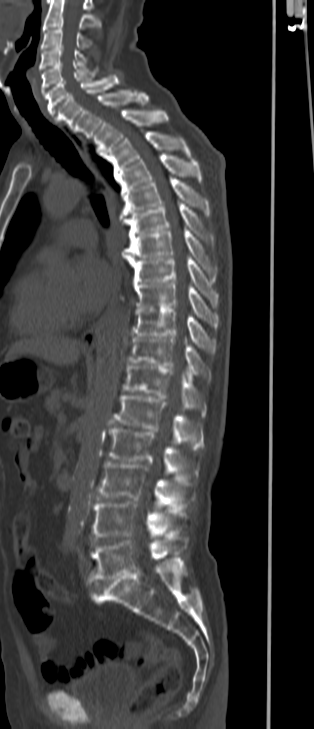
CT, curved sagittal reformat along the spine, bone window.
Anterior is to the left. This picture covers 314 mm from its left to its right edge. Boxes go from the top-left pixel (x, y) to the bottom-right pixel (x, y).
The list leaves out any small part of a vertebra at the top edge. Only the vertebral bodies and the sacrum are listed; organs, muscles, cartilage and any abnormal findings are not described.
C2 at (42, 0) to (63, 29) (cut by the top edge). C3: (44, 30) to (62, 47). C4: (42, 49) to (60, 65). The C5 vertebra is at (42, 69) to (60, 85). C6: (47, 87) to (65, 105). C7: (59, 97) to (79, 123). The T1 vertebra is at (75, 112) to (99, 135). The T2 vertebra is at (95, 125) to (121, 152). T3: (106, 143) to (137, 170). The T4 vertebra is at (117, 164) to (149, 189). T5 at (124, 186) to (159, 211). T6: (131, 210) to (166, 233). The T7 vertebra is at (131, 231) to (172, 257). The T8 vertebra is at (135, 260) to (174, 281). T9: (137, 285) to (175, 308). The T10 vertebra is at (137, 309) to (175, 335). T11 at (133, 339) to (172, 365). The T12 vertebra is at (126, 366) to (169, 395). L1 at (119, 396) to (162, 428). The L2 vertebra is at (111, 429) to (152, 458). The L3 vertebra is at (101, 465) to (143, 496). The L4 vertebra is at (94, 502) to (134, 536). L5: (92, 541) to (135, 578). The sacrum and coccyx are at (98, 567) to (208, 719).